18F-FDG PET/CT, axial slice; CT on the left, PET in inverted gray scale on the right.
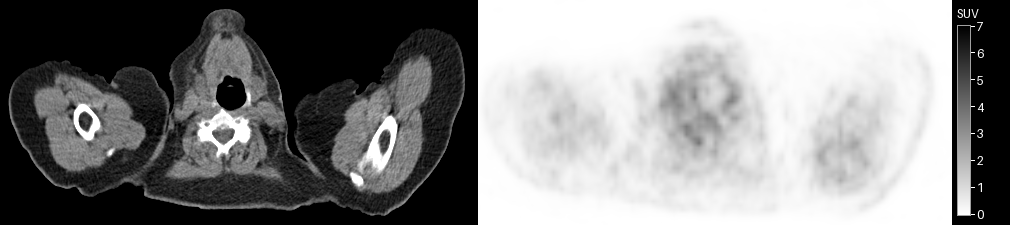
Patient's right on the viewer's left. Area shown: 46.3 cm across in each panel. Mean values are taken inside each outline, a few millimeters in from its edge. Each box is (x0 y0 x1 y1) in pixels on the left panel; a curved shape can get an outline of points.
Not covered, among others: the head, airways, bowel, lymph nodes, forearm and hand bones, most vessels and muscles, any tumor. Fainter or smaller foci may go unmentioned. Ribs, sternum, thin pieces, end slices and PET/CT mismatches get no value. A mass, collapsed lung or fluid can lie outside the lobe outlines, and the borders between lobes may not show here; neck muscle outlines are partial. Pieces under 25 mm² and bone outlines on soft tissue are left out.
The slice passes through the middle of the neck.
Left humerus, (358 116 396 172), SUVmean 1.6. Right humerus (74 104 100 140): SUVmean 1.4. The left scapula is at (352 174 362 186). Cervical vertebra (199 110 249 156): SUVmean 2.7.